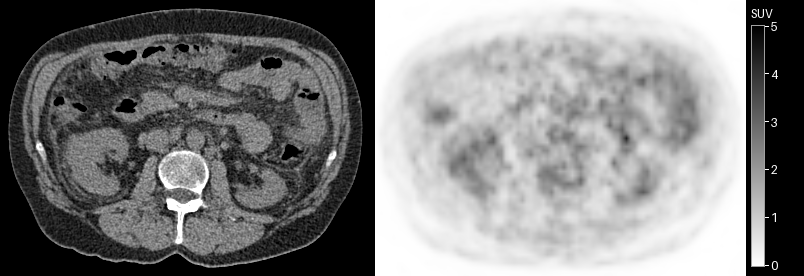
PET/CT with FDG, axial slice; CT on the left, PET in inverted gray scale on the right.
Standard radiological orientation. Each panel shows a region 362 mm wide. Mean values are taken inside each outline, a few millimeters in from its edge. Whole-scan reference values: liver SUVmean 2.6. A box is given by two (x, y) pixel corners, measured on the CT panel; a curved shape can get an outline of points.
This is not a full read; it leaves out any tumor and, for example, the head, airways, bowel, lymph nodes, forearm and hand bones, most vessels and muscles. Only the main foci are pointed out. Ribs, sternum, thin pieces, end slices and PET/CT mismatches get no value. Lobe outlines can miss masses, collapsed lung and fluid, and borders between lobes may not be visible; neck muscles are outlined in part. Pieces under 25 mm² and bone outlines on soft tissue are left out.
The slice passes through the abdomen.
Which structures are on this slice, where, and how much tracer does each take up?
| Structure | Location | Uptake |
|---|---|---|
| left kidney | (235, 168)-(286, 207) | SUVmean 2.0, below the liver |
| right kidney | (67, 128)-(128, 195) | SUVmean 2.2, below the liver |
| pancreas | (141, 91)-(176, 110) | SUVmean 1.8, below the liver |
| aorta | (186, 130)-(205, 147) | SUVmean 2.4, similar to the liver |
| inferior vena cava | (144, 128)-(168, 149) | SUVmean 1.5, below the liver |
| left deep back muscles | (186, 215)-(257, 252) | SUVmean 1.0 |
| right deep back muscles | (103, 210)-(174, 246) | SUVmean 0.9 |
| left psoas | (210, 162)-(229, 203) | SUVmean 0.9 |
| right psoas | (133, 161)-(154, 198) | SUVmean 1.1 |
| vertebra | (158, 151)-(208, 192) and outline (167, 199) (180, 204) (197, 199) (202, 202) (196, 211) (186, 212) (182, 216) (180, 243) (175, 241) (178, 234) (178, 212) (169, 209) | SUVmean 1.9 |
| right rib | (36, 141)-(43, 155) | - |
| left rib | (327, 150)-(336, 164) | - |